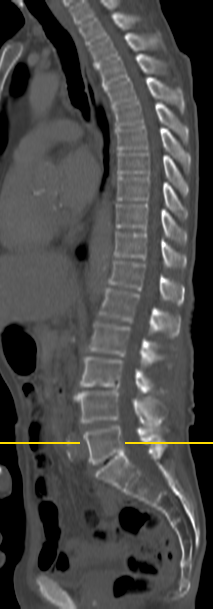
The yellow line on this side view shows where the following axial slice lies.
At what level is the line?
The line runs through the body of L5.
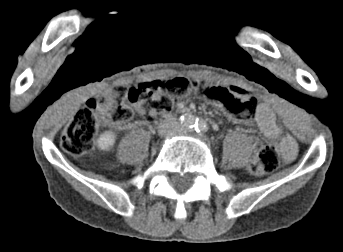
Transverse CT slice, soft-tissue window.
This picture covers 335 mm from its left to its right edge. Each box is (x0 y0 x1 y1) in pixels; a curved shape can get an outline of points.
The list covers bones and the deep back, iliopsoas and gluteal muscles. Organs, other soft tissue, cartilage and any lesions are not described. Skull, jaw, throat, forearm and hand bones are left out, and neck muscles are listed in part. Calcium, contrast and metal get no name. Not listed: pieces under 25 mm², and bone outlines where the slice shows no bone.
L5 vertebra: (145 137 223 183) and (155 181 207 200). Left ilium at outline 321,133 326,152 320,166 268,192 247,212 227,217 225,210 236,194 245,188 271,184 292,173. Right ilium: outline 44,136 49,137 74,170 90,179 120,187 134,205 132,215 127,217 111,209 95,190 51,163 42,149. Sacrum at (133 176 144 187) and (219 184 226 190). Left deep back muscles at (187 204 226 238). The right deep back muscles are at (135 193 174 233). Left gluteus medius at outline 305,173 312,173 311,180 297,192 267,206 258,206 268,194. Right gluteus medius: outline 62,171 86,185 100,197 103,204 94,203 74,189 62,176. Left psoas at (222 133 252 166). The left iliacus is at (248 168 292 186). Right psoas at (116 128 150 164). The right iliacus is at (79 170 103 178).